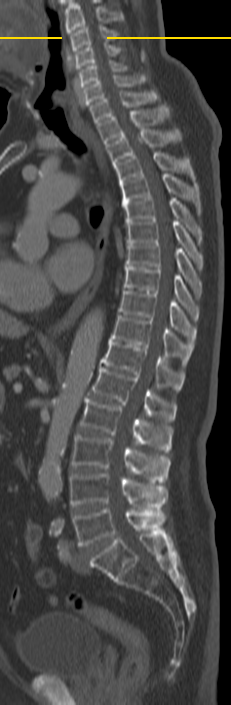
Sagittal CT along the spine; the yellow line, broken over the vertebra, marks the level of the next picture.
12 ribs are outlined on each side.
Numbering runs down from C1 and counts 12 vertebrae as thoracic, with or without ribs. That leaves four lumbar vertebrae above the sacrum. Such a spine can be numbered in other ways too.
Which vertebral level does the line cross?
The slice is at C3.
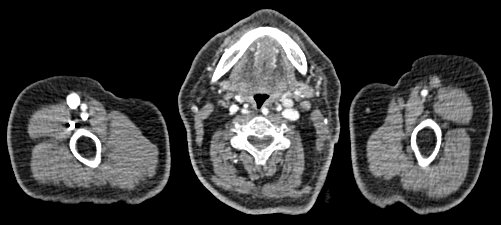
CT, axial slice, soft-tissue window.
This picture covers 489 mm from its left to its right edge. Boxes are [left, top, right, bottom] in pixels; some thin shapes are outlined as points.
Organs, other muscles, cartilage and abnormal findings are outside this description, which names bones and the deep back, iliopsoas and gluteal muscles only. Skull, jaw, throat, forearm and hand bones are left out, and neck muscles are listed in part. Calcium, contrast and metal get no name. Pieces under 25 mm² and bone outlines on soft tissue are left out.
| Structure | Location |
|---|---|
| C3 vertebra | [230, 117, 289, 165] |
| left humerus | [411, 119, 440, 166] |
| right humerus | [70, 128, 100, 167] |